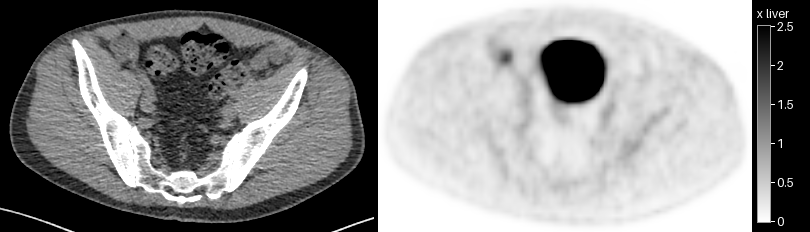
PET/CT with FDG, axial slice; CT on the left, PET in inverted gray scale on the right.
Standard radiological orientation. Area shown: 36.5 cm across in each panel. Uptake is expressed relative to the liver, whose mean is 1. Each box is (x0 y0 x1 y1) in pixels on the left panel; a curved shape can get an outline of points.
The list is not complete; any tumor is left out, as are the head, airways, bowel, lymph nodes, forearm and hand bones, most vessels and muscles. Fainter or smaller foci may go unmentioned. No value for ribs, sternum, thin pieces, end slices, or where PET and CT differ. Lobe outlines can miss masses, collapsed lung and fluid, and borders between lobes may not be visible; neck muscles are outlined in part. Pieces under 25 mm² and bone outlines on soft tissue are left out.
Pelvis.
[{"structure": "left iliac artery", "location": "(229 89 236 97)"}, {"structure": "right iliac artery", "location": "(137 70 153 96)"}, {"structure": "left iliac vein", "location": "(222 103 236 120)"}, {"structure": "right iliac vein", "location": "(140 94 153 111)"}, {"structure": "right deep back muscles", "location": "(148 194 162 200)"}, {"structure": "left gluteus maximus", "location": "outline 345,135 342,156 321,176 255,202 229,205 229,198 246,184 268,172 295,166", "uptake": "mean uptake 0.3 times the liver's"}, {"structure": "right gluteus maximus", "location": "outline 43,138 61,141 98,163 124,181 135,192 136,199 112,196 75,176 40,148 37,140", "uptake": "mean uptake 0.3 times the liver's"}, {"structure": "left gluteus medius", "location": "(266 72 345 163)", "uptake": "mean uptake 0.3 times the liver's"}, {"structure": "right gluteus medius", "location": "(29 57 105 159)", "uptake": "mean uptake 0.3 times the liver's"}, {"structure": "left gluteus minimus", "location": "outline 314,72 324,74 324,82 312,111 293,131 282,134 283,126 299,108 306,81", "uptake": "mean uptake 0.4 times the liver's"}, {"structure": "right gluteus minimus", "location": "outline 63,49 70,52 79,93 90,110 94,126 77,113 66,96 59,68 59,55", "uptake": "mean uptake 0.4 times the liver's"}, {"structure": "left iliopsoas", "location": "(234 57 302 120)", "uptake": "mean uptake 0.4 times the liver's"}, {"structure": "right iliopsoas", "location": "(85 41 138 113)", "uptake": "mean uptake 0.3 times the liver's"}, {"structure": "left ilium", "location": "outline 302,67 305,67 307,77 295,113 271,138 239,185 229,190 232,163 239,143 237,137 249,123 264,117 279,102", "uptake": "mean uptake 0.6 times the liver's"}, {"structure": "right ilium", "location": "outline 72,40 78,41 87,55 108,105 130,126 128,143 135,173 131,185 115,168 99,123 83,99", "uptake": "mean uptake 0.5 times the liver's"}, {"structure": "sacrum", "location": "outline 132,130 136,130 147,144 149,164 157,172 170,175 188,170 197,178 220,168 225,147 235,138 237,142 227,190 210,198 208,186 201,184 193,189 199,195 198,199 180,202 167,199 161,191 152,192 138,185 135,152 130,140", "uptake": "mean uptake 0.4 times the liver's"}]
There is increased uptake at (163 40 226 102) (peak above 2.5 times the liver's mean, the top of the scale).